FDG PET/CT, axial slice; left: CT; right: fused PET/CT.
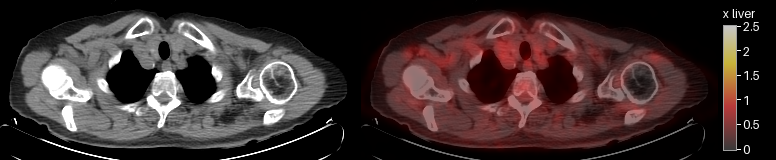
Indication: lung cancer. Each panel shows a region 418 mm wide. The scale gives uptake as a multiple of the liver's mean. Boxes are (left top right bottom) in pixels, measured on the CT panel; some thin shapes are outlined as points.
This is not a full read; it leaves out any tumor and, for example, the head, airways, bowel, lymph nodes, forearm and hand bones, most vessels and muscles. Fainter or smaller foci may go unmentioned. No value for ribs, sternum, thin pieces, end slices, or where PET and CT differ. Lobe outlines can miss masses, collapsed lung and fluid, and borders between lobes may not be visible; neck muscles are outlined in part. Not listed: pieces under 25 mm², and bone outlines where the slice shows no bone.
Lower neck and top of the chest.
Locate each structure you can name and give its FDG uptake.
The left upper lobe is at (178 57 214 102), mean uptake 0.2 times the liver's. The right upper lobe is at (109 52 155 102), mean uptake 0.2 times the liver's. Left thyroid lobe at (165 35 183 51). Right thyroid lobe at (148 37 164 56). Left deep back muscles, (167 108 191 127), mean uptake 0.3 times the liver's. Right deep back muscles, (136 109 158 127), mean uptake 0.4 times the liver's. Left clavicle at outline 188,24 199,30 207,38 214,48 213,51 184,33. Right clavicle: (124 19 151 39). Left humerus (260 62 296 104): mean uptake 0.1 times the liver's. Right humerus, (41 65 71 92), mean uptake 0.2 times the liver's. Left scapula (237 76 265 100) and (265 108 283 122): mean uptake 0.3 times the liver's. Right scapula, outline 71,82 79,89 90,89 92,92 86,100 72,106 74,130 67,127 62,116 67,102 50,93, mean uptake 0.3 times the liver's. Vertebrae (parts of three levels) at (157 72 173 78) and (149 76 179 126) and (136 107 144 114). Right ribs: (109 53 119 67) and (98 79 108 92) and (121 103 139 111). Left ribs at (211 67 220 81) and (209 91 222 102).